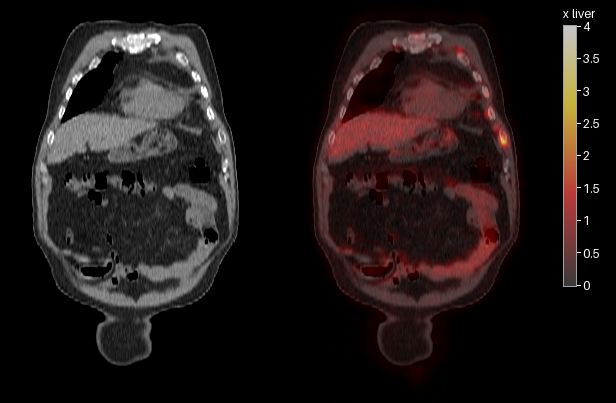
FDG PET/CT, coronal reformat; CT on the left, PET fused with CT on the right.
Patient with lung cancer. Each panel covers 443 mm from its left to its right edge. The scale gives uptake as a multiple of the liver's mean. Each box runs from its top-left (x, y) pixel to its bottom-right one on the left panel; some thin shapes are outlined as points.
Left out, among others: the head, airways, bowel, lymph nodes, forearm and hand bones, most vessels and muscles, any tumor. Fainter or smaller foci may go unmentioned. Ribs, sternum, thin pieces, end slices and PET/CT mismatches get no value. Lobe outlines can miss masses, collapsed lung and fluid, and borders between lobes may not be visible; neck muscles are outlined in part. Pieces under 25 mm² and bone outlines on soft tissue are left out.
The plane lies in the front part of the trunk.
Anatomy and uptake:
- Liver: (48, 112) to (154, 161); mean uptake on this slice 0.9 times the whole liver's mean
- Right middle lobe: (62, 81) to (110, 121); mean uptake 0.2 times the liver's
- Right upper lobe: (78, 53) to (118, 83)
- Stomach: (108, 128) to (176, 161); mean uptake 0.5 times the liver's
- Myocardium: (162, 94) to (184, 118)
- Right ventricle: (121, 78) to (169, 121); mean uptake 0.6 times the liver's
- Sternum: (127, 34) to (145, 52)
- Right ribs: (89, 59) to (97, 68) and (73, 75) to (80, 83) and (66, 91) to (71, 99) and (59, 106) to (63, 118) and (48, 131) to (52, 143)
- Left ribs: (179, 53) to (187, 65) and (192, 72) to (199, 80) and (202, 87) to (206, 96) and (207, 109) to (213, 118) and (218, 131) to (225, 140)
A focus of increased uptake lies at the edge of a left rib, at (219, 134) to (224, 143); peak uptake 2.9 times the liver's mean.